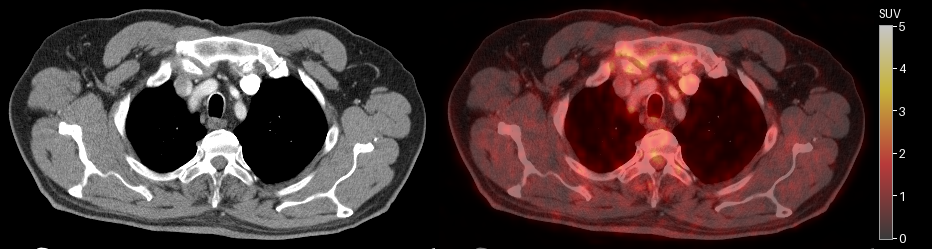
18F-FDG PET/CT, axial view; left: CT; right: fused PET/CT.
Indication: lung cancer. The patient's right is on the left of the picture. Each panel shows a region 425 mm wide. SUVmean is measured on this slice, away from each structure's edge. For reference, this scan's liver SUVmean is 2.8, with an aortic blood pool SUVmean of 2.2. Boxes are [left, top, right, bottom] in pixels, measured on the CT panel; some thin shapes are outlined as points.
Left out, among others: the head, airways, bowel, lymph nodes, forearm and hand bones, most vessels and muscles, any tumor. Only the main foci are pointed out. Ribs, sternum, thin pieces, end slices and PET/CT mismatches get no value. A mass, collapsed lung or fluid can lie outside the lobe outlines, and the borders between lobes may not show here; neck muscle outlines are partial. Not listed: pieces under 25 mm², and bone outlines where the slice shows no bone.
Chest.
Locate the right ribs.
At [147, 64, 169, 85] and [115, 98, 129, 134] and outline 199,148 201,156 196,162 179,176 166,180 141,174 127,160 127,156 150,172 166,175 190,161.
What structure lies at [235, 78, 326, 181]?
Left upper lobe, SUVmean about 0.6, well below the liver.
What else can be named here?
Left scapula: outline 370,142 372,149 357,156 351,174 334,189 337,200 352,211 350,215 339,216 336,204 327,196 278,208 284,201 298,202 327,192 351,169 354,146
Right deep back muscles: [179, 176, 211, 203]; SUVmean about 1.1
Left clavicle: [240, 62, 253, 79]
Right scapula: outline 63,122 80,127 86,155 104,175 112,171 132,186 144,186 149,198 109,173 106,177 97,173 89,175 81,196 70,193 69,189 82,181 84,168 76,141 59,131; SUVmean about 1.1
Vertebrae (parts of two levels): [202, 130, 237, 149] and [181, 153, 215, 181] and outline 222,153 225,155 234,153 235,163 251,176 252,181 249,185 237,175 225,172 228,159 and [213, 178, 218, 206]; SUVmean about 1.7
Right upper lobe: [127, 82, 206, 171]; SUVmean about 0.7, well below the liver
Right clavicle: [179, 58, 201, 74]
Left ribs: [257, 47, 286, 78] and [299, 72, 323, 105] and [325, 127, 337, 152] and [237, 149, 248, 169] and [278, 176, 311, 195]
Sternum: [176, 36, 258, 68]
Left deep back muscles: [222, 178, 254, 206]; SUVmean about 1.0